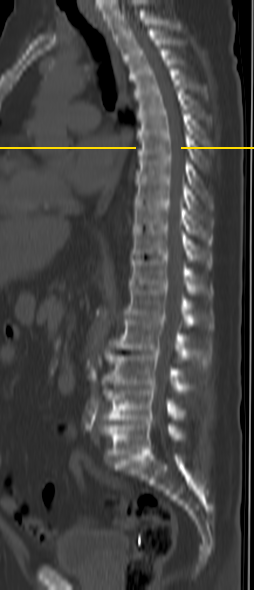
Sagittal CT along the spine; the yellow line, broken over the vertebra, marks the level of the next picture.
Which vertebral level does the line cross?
The slice is at T7.
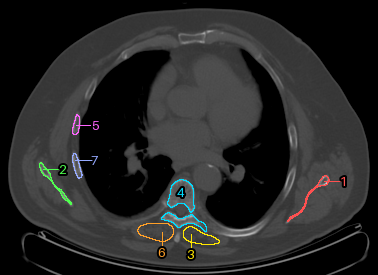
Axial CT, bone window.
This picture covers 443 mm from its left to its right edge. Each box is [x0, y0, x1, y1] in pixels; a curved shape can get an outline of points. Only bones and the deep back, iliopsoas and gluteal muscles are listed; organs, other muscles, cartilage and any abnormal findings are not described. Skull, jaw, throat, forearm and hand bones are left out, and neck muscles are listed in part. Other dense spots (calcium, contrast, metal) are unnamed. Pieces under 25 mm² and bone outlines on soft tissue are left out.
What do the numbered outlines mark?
1: left scapula
2: right scapula
3: left deep back muscles
4: T7 vertebra
5: right 6th rib
6: right deep back muscles
7: right 7th rib
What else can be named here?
Part of T6: [174, 233, 179, 241]
Left 4th rib: [257, 55, 282, 89]
Left 5th rib: [289, 126, 296, 149]
Left 6th rib: [284, 169, 295, 197]
Left 7th rib: outline 204,213 217,224 229,229 248,229 267,220 255,233 229,236 214,232 203,216
Right 4th rib: [118, 52, 125, 59]
Right 5th rib: [85, 79, 95, 99]
Sternum: [178, 32, 205, 44]